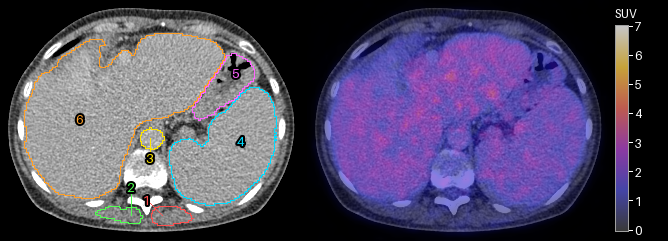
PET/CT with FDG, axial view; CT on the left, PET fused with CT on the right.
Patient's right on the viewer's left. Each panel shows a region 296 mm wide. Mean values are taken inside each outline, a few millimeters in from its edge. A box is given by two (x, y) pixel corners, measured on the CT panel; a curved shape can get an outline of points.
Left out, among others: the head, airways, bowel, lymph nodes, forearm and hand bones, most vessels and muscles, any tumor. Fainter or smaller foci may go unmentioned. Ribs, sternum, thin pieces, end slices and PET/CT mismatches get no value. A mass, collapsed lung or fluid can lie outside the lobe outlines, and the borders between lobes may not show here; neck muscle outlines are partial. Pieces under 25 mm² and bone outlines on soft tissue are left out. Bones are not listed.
Abdominal level.
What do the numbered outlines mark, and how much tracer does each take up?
1: left deep back muscles, SUVmean 0.8
2: right deep back muscles, SUVmean 0.8
3: aorta, SUVmean 1.9, similar to the liver
4: spleen, SUVmean 1.9, similar to the liver
5: stomach, SUVmean 1.6, below the liver
6: liver, SUVmean 2.1
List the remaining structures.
Right lower lobe: (61, 42)-(74, 51)